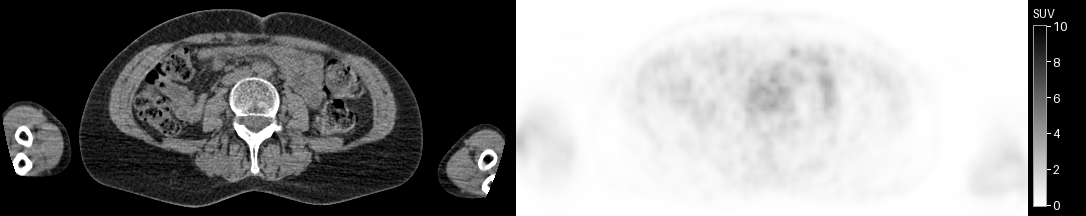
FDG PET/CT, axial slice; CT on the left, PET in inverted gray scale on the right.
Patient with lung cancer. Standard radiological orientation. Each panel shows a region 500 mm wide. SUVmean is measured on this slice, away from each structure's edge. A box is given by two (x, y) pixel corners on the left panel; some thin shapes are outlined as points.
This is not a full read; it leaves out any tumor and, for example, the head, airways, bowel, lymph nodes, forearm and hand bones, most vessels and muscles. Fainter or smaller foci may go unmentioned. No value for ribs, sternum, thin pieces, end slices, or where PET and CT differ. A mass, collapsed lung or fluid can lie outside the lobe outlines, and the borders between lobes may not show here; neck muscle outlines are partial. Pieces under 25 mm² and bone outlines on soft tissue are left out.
Abdomen.
The aorta is at (254, 62)-(271, 75). IVC: (231, 71)-(247, 80). The left paraspinal muscles are at (261, 139)-(308, 178), mean SUV 0.7. The right paraspinal muscles are at (197, 139)-(248, 178), mean SUV 0.7. Left psoas muscle (284, 91)-(307, 129): mean SUV 1.0. Right psoas muscle (201, 91)-(225, 129): mean SUV 0.8. Vertebra (229, 78)-(279, 116) and outline (235, 125) (254, 134) (271, 125) (280, 126) (259, 144) (256, 172) (251, 170) (250, 147) (238, 135): mean SUV 2.6.